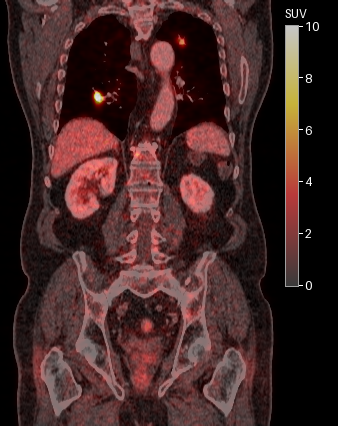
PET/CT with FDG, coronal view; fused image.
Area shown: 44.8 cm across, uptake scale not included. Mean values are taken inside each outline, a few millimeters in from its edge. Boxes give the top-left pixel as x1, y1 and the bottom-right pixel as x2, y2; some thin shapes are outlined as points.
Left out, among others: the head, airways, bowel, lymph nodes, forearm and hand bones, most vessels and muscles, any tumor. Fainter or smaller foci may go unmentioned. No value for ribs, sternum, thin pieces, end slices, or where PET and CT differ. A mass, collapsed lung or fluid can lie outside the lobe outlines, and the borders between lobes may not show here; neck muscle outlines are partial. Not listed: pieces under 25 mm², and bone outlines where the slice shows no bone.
The plane lies in the back part of the trunk.
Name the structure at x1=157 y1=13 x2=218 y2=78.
Upper lobe of the left lung, mean SUV 0.4, well below the liver.
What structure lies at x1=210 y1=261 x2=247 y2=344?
Left gluteus medius, mean SUV 0.8.
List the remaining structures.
Vertebrae (parts of 10 levels): x1=122 y1=0 x2=129 y2=1 and x1=149 y1=0 x2=154 y2=1 and x1=126 y1=2 x2=157 y2=23 and x1=134 y1=23 x2=152 y2=37 and x1=138 y1=141 x2=150 y2=145 and x1=130 y1=146 x2=159 y2=164 and x1=127 y1=167 x2=162 y2=185 and x1=128 y1=188 x2=160 y2=205 and x1=130 y1=208 x2=139 y2=220 and x1=151 y1=210 x2=159 y2=220 and x1=151 y1=227 x2=165 y2=243 and x1=126 y1=229 x2=137 y2=241 and x1=151 y1=248 x2=170 y2=262 and x1=114 y1=250 x2=135 y2=262 and x1=133 y1=263 x2=150 y2=267; mean SUV 2.0
Right ribs: x1=99 y1=6 x2=125 y2=14 and x1=75 y1=23 x2=84 y2=31 and x1=65 y1=39 x2=72 y2=48 and x1=61 y1=54 x2=66 y2=65 and x1=57 y1=69 x2=64 y2=80 and x1=57 y1=86 x2=63 y2=95 and x1=56 y1=101 x2=60 y2=112 and x1=54 y1=120 x2=57 y2=130 and x1=49 y1=145 x2=53 y2=157 and x1=44 y1=176 x2=49 y2=185
Right humerus: x1=36 y1=0 x2=57 y2=7; mean SUV 0.7
Left gluteus minimus: outline 209,300 212,320 222,338 221,342 216,342 209,331 204,312; mean SUV 1.1
Aorta: x1=150 y1=41 x2=173 y2=130; mean SUV 2.2, below the liver
Right iliac bone, acetabulum and ischium: outline 74,251 83,251 85,253 86,269 83,272 83,279 93,291 97,293 101,291 106,300 107,305 102,327 108,347 111,372 115,377 115,382 123,390 122,399 114,397 111,388 102,375 88,363 84,355 75,346 83,326 84,295 78,279 77,266 72,258; mean SUV 0.9
Left iliac bone: x1=188 y1=276 x2=190 y2=282
Left femur: x1=204 y1=347 x2=245 y2=416 and x1=194 y1=347 x2=206 y2=357; mean SUV 0.6
Upper lobe of the right lung: x1=67 y1=15 x2=129 y2=78; mean SUV 0.6, well below the liver
Right kidney: x1=65 y1=156 x2=116 y2=219; mean SUV 3.0, similar to the liver
Left psoas muscle: x1=163 y1=188 x2=184 y2=241; mean SUV 0.9
Left iliac bone, acetabulum and ischium: outline 204,251 214,251 215,253 211,264 206,270 206,292 204,293 204,326 209,338 209,348 200,355 192,367 181,372 160,397 158,395 159,387 163,381 171,376 175,353 177,352 183,329 184,321 180,302 186,291 198,286 199,281 193,272; mean SUV 1.1
Right psoas muscle: x1=105 y1=188 x2=124 y2=249; mean SUV 0.9
Right scapula: x1=37 y1=83 x2=39 y2=95 and x1=50 y1=6 x2=56 y2=10
Right iliopsoas muscle: x1=89 y1=266 x2=100 y2=286
Liver: x1=51 y1=120 x2=116 y2=177; mean SUV 2.9
Right gluteus medius: x1=40 y1=257 x2=74 y2=350; mean SUV 0.8
Left scapula: x1=238 y1=56 x2=247 y2=102 and x1=224 y1=0 x2=234 y2=7; mean SUV 1.3
Right femur: x1=40 y1=347 x2=80 y2=416; mean SUV 0.7
Lower lobe of the left lung: x1=169 y1=62 x2=227 y2=142; mean SUV 0.6, well below the liver
Right gluteus minimus: outline 79,297 83,304 83,314 77,337 69,346 62,346 62,343 75,326 75,306; mean SUV 0.8
Lower lobe of the right lung: x1=58 y1=68 x2=135 y2=138; mean SUV 0.5, well below the liver
Sacrum: x1=104 y1=268 x2=183 y2=303; mean SUV 1.4
Left kidney: x1=180 y1=173 x2=212 y2=211; mean SUV 2.7, similar to the liver
Spleen: x1=185 y1=124 x2=229 y2=155; mean SUV 2.4, below the liver
Left ribs: x1=169 y1=0 x2=182 y2=8 and x1=197 y1=13 x2=209 y2=20 and x1=213 y1=24 x2=220 y2=31 and x1=218 y1=36 x2=223 y2=44 and x1=218 y1=51 x2=224 y2=59 and x1=220 y1=66 x2=225 y2=76 and x1=223 y1=83 x2=228 y2=95 and x1=224 y1=107 x2=228 y2=121 and x1=230 y1=131 x2=233 y2=145 and x1=234 y1=165 x2=237 y2=177 and x1=226 y1=208 x2=231 y2=215
Right adrenal: x1=114 y1=146 x2=116 y2=151
There is a focus of increased uptake in the right lung field, in or next to the lower lobe of the right lung (peak above the display maximum of SUV 10), at x1=92 y1=92 x2=103 y2=104. Focal uptake in the left lung field, in or next to the upper lobe of the left lung, at x1=177 y1=39 x2=183 y2=46: SUV up to 5.1 here.